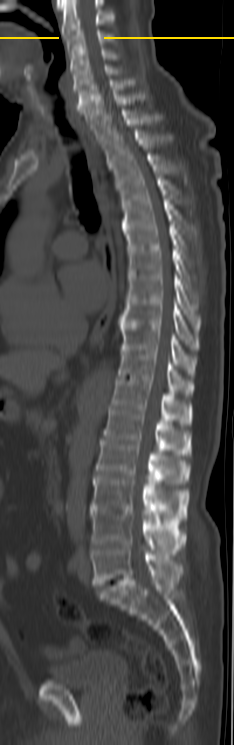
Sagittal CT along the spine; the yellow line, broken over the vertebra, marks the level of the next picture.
The line crosses the C3 vertebral body.
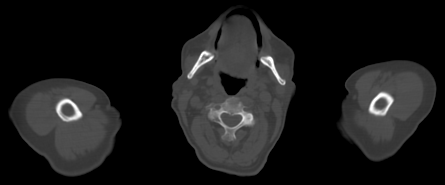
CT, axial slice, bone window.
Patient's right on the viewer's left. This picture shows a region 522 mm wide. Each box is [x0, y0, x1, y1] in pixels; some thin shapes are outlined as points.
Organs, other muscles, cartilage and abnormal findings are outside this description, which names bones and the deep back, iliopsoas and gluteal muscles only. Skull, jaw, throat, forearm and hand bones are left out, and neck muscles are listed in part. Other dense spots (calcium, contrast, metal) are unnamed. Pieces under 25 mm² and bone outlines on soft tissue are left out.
Structures:
C3 vertebra: [206, 100, 254, 140]
Left humerus: [369, 91, 393, 116]
Right humerus: [56, 98, 81, 121]